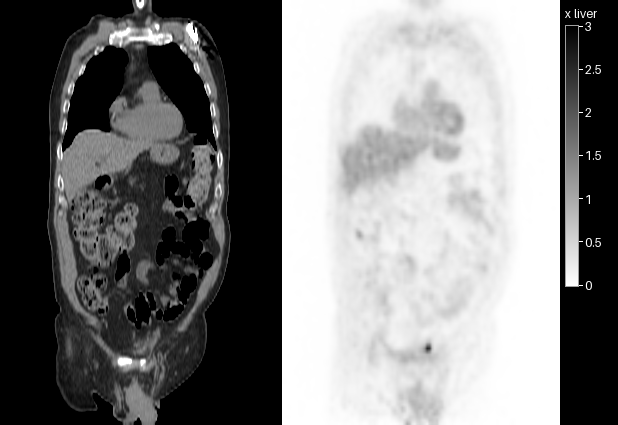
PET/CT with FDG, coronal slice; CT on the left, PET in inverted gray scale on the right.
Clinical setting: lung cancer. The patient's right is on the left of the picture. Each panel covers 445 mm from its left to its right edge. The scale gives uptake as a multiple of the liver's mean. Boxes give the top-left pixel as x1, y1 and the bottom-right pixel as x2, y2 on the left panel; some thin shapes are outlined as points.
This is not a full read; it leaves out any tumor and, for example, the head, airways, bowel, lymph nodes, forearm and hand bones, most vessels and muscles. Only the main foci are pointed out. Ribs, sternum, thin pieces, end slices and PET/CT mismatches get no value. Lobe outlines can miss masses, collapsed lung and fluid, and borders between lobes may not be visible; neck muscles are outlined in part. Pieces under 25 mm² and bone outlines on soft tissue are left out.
The plane lies in the front part of the trunk.
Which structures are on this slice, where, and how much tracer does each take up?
The liver is at x1=62 y1=128 x2=152 y2=199, here 1.0 times the whole liver's mean. Left lower lobe: outline 198,122 210,122 215,149 205,133 200,133 199,130 188,130 189,125 197,125. Right lower lobe outline 81,116 98,116 99,119 106,119 109,130 100,130 99,127 83,127 82,130 76,131 71,143 62,149 68,122 74,122 75,119 80,119: mean uptake 0.3 times the liver's. The right middle lobe is at x1=68 y1=81 x2=118 y2=121, mean uptake 0.1 times the liver's. Left upper lobe, x1=149 y1=44 x2=210 y2=127, mean uptake 0.2 times the liver's. Right upper lobe x1=78 y1=47 x2=127 y2=90: mean uptake 0.1 times the liver's. Stomach, x1=150 y1=144 x2=178 y2=165, mean uptake 0.9 times the liver's. Myocardium at x1=149 y1=103 x2=183 y2=140. Right atrium x1=108 y1=97 x2=125 y2=130: mean uptake 0.7 times the liver's. Left ventricle, x1=157 y1=109 x2=179 y2=133, mean uptake 0.9 times the liver's. Right ventricle x1=121 y1=87 x2=161 y2=140: mean uptake 0.7 times the liver's. Pulmonary artery at x1=143 y1=81 x2=158 y2=90. The left pubic bone near the pubic tubercle is at x1=141 y1=362 x2=143 y2=365. Right pubic bone near the pubic tubercle at x1=118 y1=359 x2=131 y2=365. Left clavicle: x1=155 y1=25 x2=158 y2=30. Sternum: x1=121 y1=28 x2=156 y2=43. Right ribs at x1=95 y1=47 x2=102 y2=55 and x1=79 y1=66 x2=84 y2=74 and x1=68 y1=84 x2=73 y2=93 and x1=64 y1=103 x2=68 y2=111 and x1=62 y1=122 x2=66 y2=133 and x1=57 y1=147 x2=61 y2=158 and x1=58 y1=175 x2=63 y2=190. The left ribs are at x1=180 y1=47 x2=186 y2=52 and x1=194 y1=62 x2=199 y2=71 and x1=205 y1=84 x2=210 y2=93 and x1=210 y1=103 x2=214 y2=115 and x1=213 y1=125 x2=217 y2=136 and x1=217 y1=153 x2=221 y2=168 and x1=215 y1=184 x2=221 y2=196.
Further areas of uptake in the abdomen or pelvis: x1=144 y1=347 x2=148 y2=349; peak uptake 2.5 times the liver's mean.